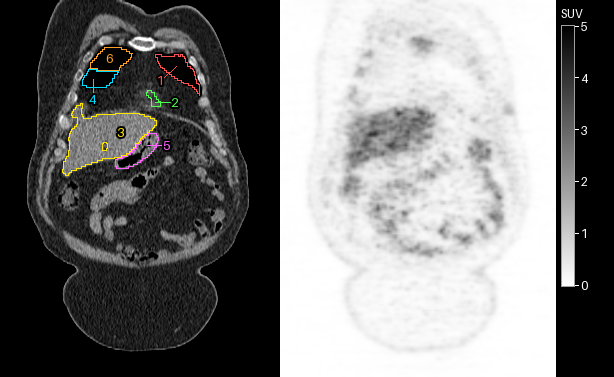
FDG PET/CT, coronal slice; left: CT; right: PET, darker meaning more uptake.
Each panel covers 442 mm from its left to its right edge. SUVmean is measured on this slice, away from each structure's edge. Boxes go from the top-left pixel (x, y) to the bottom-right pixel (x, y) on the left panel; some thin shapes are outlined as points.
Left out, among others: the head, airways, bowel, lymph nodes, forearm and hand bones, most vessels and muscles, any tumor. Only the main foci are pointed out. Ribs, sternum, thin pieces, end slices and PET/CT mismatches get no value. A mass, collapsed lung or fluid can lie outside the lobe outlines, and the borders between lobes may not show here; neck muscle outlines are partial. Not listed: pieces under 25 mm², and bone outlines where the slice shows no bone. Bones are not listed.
The plane lies in the front part of the trunk.
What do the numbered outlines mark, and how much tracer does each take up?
1: left upper lobe, SUVmean 0.2
2: right ventricle
3: liver, SUVmean 2.3
4: right middle lobe, SUVmean 0.4
5: stomach, SUVmean 0.9
6: right upper lobe, SUVmean 0.4